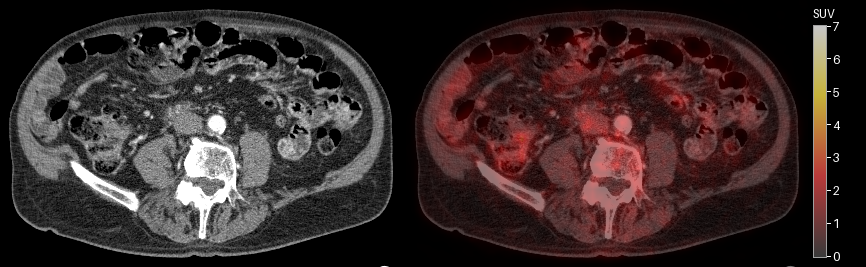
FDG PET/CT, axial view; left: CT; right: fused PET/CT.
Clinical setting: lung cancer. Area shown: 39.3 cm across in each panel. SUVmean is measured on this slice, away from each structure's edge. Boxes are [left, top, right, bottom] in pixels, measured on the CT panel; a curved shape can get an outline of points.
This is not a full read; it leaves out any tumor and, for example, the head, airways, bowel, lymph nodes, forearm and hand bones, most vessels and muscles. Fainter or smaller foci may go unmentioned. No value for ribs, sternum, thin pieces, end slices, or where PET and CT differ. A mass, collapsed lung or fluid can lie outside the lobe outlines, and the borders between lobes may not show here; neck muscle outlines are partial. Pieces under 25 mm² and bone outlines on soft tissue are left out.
Lower abdomen, at the iliac crests.
[{"structure": "aorta", "location": "[207, 114, 225, 130]", "uptake": "SUVmean 1.8"}, {"structure": "inferior vena cava", "location": "[173, 112, 202, 133]", "uptake": "SUVmean 1.9"}, {"structure": "left deep back muscles", "location": "[210, 202, 266, 241]", "uptake": "SUVmean 1.0"}, {"structure": "right deep back muscles", "location": "[144, 199, 197, 241]", "uptake": "SUVmean 0.8"}, {"structure": "left psoas", "location": "[241, 132, 269, 185]", "uptake": "SUVmean 0.9"}, {"structure": "right psoas", "location": "[135, 137, 171, 184]", "uptake": "SUVmean 0.9"}, {"structure": "right ilium", "location": "outline 72,162 115,188 132,192 137,207 129,208 95,190 76,175", "uptake": "SUVmean 0.9"}, {"structure": "vertebrae (parts of two levels)", "location": "[184, 139, 243, 238] and [178, 180, 191, 190] and [178, 188, 189, 202]", "uptake": "SUVmean 1.6"}]